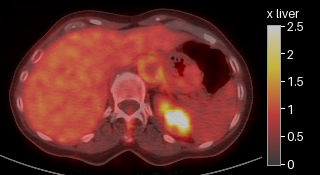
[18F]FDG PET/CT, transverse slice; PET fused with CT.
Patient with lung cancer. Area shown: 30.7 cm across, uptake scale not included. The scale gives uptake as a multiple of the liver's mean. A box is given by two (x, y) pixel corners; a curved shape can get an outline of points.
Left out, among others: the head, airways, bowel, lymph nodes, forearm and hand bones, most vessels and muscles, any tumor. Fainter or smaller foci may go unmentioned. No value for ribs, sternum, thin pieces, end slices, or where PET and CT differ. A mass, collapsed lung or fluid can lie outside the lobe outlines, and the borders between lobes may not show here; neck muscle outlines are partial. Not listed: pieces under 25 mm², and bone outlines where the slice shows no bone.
Abdomen.
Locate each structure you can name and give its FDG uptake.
Left kidney (153, 94)-(174, 120): about 1.6 x liver. Liver, (23, 26)-(188, 139), mean uptake on this slice 1.0 times the whole liver's mean. Spleen (175, 83)-(234, 142): about 0.8 x liver. Stomach with its contents, (166, 53)-(200, 92), about 0.8 x liver. The aorta is at (138, 57)-(161, 82), about 0.9 x liver. Left paraspinal muscles (133, 126)-(173, 154): about 0.4 x liver. The right paraspinal muscles are at (83, 123)-(123, 151), about 0.4 x liver. Vertebra (110, 73)-(146, 125): about 0.7 x liver. Right ribs: (32, 50)-(41, 62) and (20, 71)-(27, 81) and (17, 97)-(22, 110) and (102, 105)-(111, 118) and (37, 131)-(50, 140) and (82, 134)-(92, 141). Left ribs: (230, 58)-(238, 71) and (238, 85)-(242, 98) and (147, 107)-(152, 114) and (231, 114)-(238, 126) and (164, 135)-(173, 142) and (200, 142)-(211, 147).
Increased uptake in or close to the left kidney lies at (166, 110)-(187, 129); peak above the display maximum of 2.5 x liver.